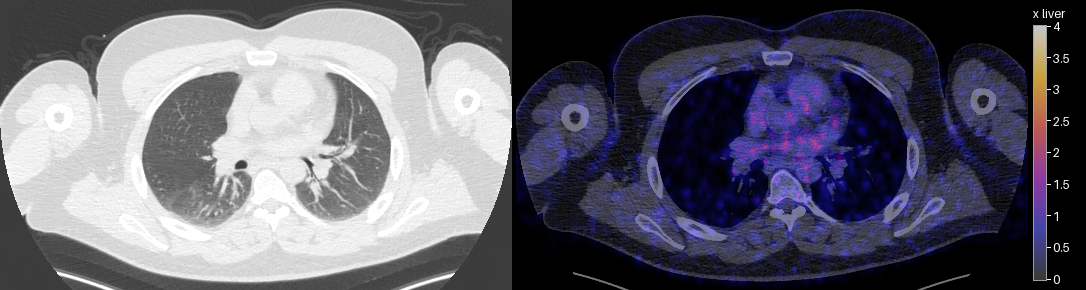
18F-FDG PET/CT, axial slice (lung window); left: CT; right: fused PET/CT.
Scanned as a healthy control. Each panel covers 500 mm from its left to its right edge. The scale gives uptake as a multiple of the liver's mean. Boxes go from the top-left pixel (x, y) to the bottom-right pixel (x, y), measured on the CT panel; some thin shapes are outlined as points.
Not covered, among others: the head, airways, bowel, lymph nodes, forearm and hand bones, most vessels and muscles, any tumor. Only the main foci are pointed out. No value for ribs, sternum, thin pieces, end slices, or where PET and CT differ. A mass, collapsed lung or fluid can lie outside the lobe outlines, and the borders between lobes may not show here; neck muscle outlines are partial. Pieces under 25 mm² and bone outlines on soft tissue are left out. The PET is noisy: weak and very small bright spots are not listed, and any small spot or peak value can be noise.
Thoracic level.
Left lower lobe (295, 173) to (370, 220): mean uptake 0.4 times the liver's. Right lower lobe, (166, 172) to (251, 226), mean uptake 0.3 times the liver's. Right middle lobe: (163, 92) to (231, 161). Left upper lobe (322, 72) to (390, 201): mean uptake 0.2 times the liver's. Right upper lobe, outline (224, 72) (237, 73) (234, 89) (212, 102) (187, 103) (173, 109) (162, 136) (163, 146) (170, 155) (206, 159) (214, 162) (217, 172) (164, 208) (147, 183) (143, 168) (144, 142) (153, 116) (167, 96) (187, 81), mean uptake 0.2 times the liver's. Left atrium: (263, 137) to (290, 152). The right atrium is at (232, 91) to (251, 118), mean uptake 0.8 times the liver's. Aorta (249, 104) to (281, 129) and (281, 159) to (304, 183): mean uptake 0.9 times the liver's. Junction of the right ventricular outflow tract and the main pulmonary artery, (269, 73) to (313, 110), mean uptake 0.9 times the liver's. The pulmonary artery is at (221, 150) to (240, 164). The left deep back muscles are at (278, 217) to (311, 243), mean uptake 0.3 times the liver's. The right deep back muscles are at (232, 219) to (270, 244), mean uptake 0.3 times the liver's. The left humerus is at (454, 88) to (479, 114), mean uptake 0.2 times the liver's. Right humerus, (45, 104) to (72, 131), mean uptake 0.2 times the liver's. Left scapula outline (419, 197) (425, 198) (428, 202) (421, 212) (412, 215) (391, 232) (379, 235) (381, 231) (394, 225) (410, 204): mean uptake 0.5 times the liver's. The right scapula is at outline (123, 214) (133, 217) (166, 247) (159, 247) (141, 234) (128, 230) (120, 221), mean uptake 0.4 times the liver's. The sternum is at (247, 51) to (275, 65). The vertebrae (parts of two levels) are at (252, 171) to (288, 203) and (277, 207) to (288, 212) and (257, 208) to (267, 212) and (254, 210) to (288, 229), mean uptake 0.6 times the liver's. Right ribs: outline (191, 71) (191, 75) (171, 90) (156, 109) (146, 116) (155, 97) (172, 82) and (132, 157) to (145, 196) and (163, 217) to (210, 240). The left ribs are at outline (329, 64) (344, 68) (362, 80) (373, 91) (374, 98) (350, 78) (332, 69) and (391, 139) to (402, 178) and (368, 193) to (391, 221) and outline (289, 197) (293, 197) (296, 203) (311, 216) (335, 229) (312, 225) (288, 203).